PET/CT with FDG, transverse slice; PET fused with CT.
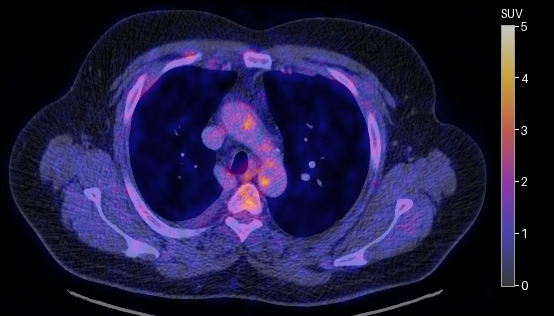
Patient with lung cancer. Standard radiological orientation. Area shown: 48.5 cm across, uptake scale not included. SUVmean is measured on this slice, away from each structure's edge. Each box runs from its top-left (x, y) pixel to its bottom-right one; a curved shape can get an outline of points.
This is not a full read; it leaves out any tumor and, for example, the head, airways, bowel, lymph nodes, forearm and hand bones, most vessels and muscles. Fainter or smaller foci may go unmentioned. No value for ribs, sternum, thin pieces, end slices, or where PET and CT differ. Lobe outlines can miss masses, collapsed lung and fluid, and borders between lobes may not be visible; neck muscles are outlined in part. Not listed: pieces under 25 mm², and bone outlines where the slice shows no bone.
The slice passes through the chest.
Left lower lobe (268, 196) to (332, 234): SUVmean 0.5. The left upper lobe is at (265, 73) to (369, 220), SUVmean 0.5. Right upper lobe, (130, 67) to (235, 220), SUVmean 0.5. Aorta, (222, 104) to (287, 197), SUVmean 1.8. The left deep back muscles are at (248, 230) to (281, 258), SUVmean 0.8. The right deep back muscles are at (203, 227) to (238, 255), SUVmean 0.9. The left scapula is at outline (399, 199) (409, 199) (411, 206) (399, 215) (381, 239) (365, 250) (366, 262) (336, 265) (334, 261) (337, 258) (361, 249) (387, 230), SUVmean 1.4. Right scapula outline (93, 187) (100, 191) (104, 216) (128, 236) (153, 246) (158, 255) (141, 252) (131, 256) (124, 252) (127, 244) (123, 236) (103, 219) (96, 204) (84, 192): SUVmean 1.3. Sternum: (245, 53) to (270, 68). Vertebra, (229, 184) to (260, 214) and (226, 218) to (262, 240), SUVmean 2.5. Right ribs: (162, 55) to (198, 72) and (123, 78) to (142, 123) and outline (128, 184) (150, 214) (160, 222) (172, 229) (193, 230) (195, 233) (176, 237) (154, 229) (134, 205). Left ribs: (331, 70) to (356, 94) and (368, 116) to (379, 168).